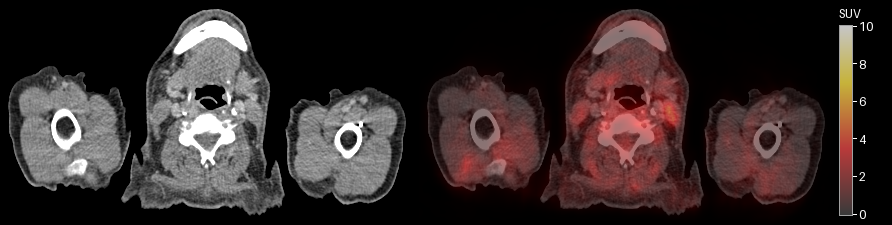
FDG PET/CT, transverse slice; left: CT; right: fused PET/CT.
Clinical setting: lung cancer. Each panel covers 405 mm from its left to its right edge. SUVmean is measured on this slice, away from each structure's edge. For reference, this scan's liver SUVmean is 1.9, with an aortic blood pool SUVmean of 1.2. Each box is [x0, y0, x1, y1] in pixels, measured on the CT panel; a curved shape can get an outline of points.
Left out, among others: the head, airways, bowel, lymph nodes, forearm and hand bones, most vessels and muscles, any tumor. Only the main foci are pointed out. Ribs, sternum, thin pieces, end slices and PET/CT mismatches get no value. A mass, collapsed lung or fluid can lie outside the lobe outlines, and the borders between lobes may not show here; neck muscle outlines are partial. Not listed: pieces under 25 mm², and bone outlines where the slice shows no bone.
Level of the middle cervical spine.
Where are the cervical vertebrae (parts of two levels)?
At [179, 115, 235, 163] and [196, 145, 208, 152].
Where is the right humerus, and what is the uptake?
At [51, 109, 80, 150]; SUVmean 0.6.
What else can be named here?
Left humerus: [334, 123, 361, 158]; SUVmean 0.6
Right scapula: [67, 159, 86, 174]
A focus of increased uptake lies at the level of the middle of the neck, far left of the midline, at [240, 98, 259, 126]; peak SUV 4.6 in this picture. There is a focus of increased uptake at the level of the middle of the neck, left of the midline, next to the spine (peak SUV 3.8 in this picture), at [222, 124, 228, 127]. There is a focus of increased uptake at the level of the middle of the neck, near the midline, next to the spine (peak SUV 3.5 in this picture), at [184, 103, 232, 129]. Focal uptake in the right arm or shoulder, at [43, 158, 52, 173]: peak SUV 3.3 in this picture. There is a focus of increased uptake at the level of the middle of the neck, right of the midline, in front of the spine (peak SUV 3.0 in this picture), at [186, 77, 196, 84]. Focal uptake at the level of the middle of the neck, far right of the midline, at [158, 108, 164, 119]: peak SUV 2.9 in this picture. At the edge of a vertebra, degenerative change or muscle can take up FDG; infection, inflammation or a tumor can look the same.